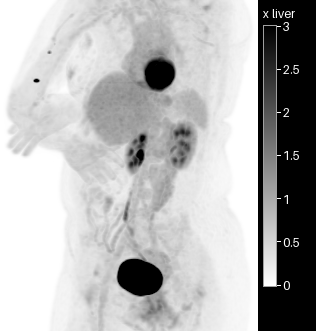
MIP of an FDG PET scan, left anterior oblique view, rotated 45°, from the shoulders to the upper thighs; darker means more uptake.
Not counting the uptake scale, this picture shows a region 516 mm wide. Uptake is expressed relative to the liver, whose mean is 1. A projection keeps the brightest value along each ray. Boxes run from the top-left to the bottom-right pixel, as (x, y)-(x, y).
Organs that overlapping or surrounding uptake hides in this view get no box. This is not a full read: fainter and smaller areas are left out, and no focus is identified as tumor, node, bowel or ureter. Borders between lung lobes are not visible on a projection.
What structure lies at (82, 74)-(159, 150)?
Liver, projected value about 1.1 x the liver's mean.
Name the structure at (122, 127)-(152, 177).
Right kidney, peak over 3 x liver, where the scale ends.
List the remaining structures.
Left kidney: (165, 120)-(198, 171); peak uptake 2.7 times the liver's mean
Spleen: (166, 88)-(208, 134); projected value about 0.8 x the liver's mean
Heart: (118, 48)-(176, 94); peak over 3 x liver, where the scale ends
Urinary bladder: (115, 258)-(164, 297); peak over 3 x liver, where the scale ends
There is also increased uptake at (122, 258)-(131, 262) on this projection (peak over 3 x liver, where the scale ends).